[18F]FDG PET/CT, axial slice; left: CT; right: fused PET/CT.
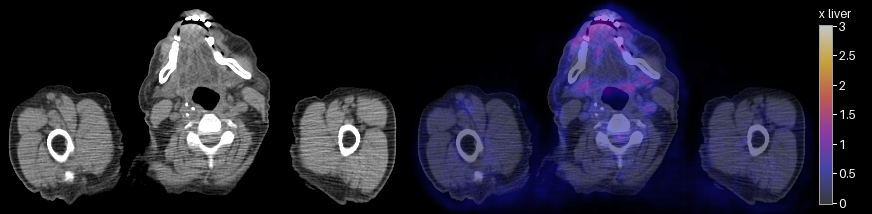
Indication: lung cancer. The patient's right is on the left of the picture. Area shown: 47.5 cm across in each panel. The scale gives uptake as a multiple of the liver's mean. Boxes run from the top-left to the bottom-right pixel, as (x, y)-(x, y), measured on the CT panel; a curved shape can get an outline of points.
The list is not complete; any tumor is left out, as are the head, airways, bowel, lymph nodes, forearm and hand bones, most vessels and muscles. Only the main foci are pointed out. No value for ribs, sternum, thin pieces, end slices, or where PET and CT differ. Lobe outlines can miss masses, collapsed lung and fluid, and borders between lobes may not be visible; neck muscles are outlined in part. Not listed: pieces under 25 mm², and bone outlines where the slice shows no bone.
Level of the middle cervical spine.
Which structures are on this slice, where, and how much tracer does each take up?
Anatomy and uptake:
Left deep back muscles (part): (217, 153)-(227, 166)
Right deep back muscles (part): (182, 158)-(199, 171)
Left humerus: (339, 123)-(359, 154); mean uptake 0.2 times the liver's
Right humerus: (47, 128)-(73, 160); mean uptake 0.1 times the liver's
Right scapula: (66, 173)-(71, 178)
Cervical vertebrae (parts of two levels): (199, 114)-(220, 131) and (225, 120)-(235, 127) and (185, 122)-(191, 127) and outline (190, 132) (196, 135) (207, 148) (216, 146) (226, 132) (230, 132) (232, 138) (216, 149) (210, 166) (206, 152) (188, 144) (187, 136); mean uptake 0.3 times the liver's